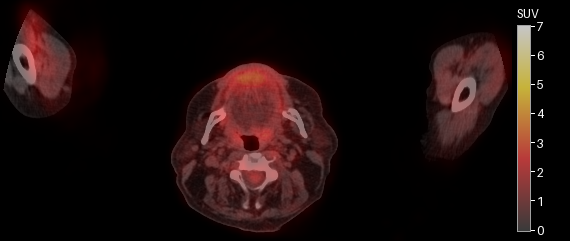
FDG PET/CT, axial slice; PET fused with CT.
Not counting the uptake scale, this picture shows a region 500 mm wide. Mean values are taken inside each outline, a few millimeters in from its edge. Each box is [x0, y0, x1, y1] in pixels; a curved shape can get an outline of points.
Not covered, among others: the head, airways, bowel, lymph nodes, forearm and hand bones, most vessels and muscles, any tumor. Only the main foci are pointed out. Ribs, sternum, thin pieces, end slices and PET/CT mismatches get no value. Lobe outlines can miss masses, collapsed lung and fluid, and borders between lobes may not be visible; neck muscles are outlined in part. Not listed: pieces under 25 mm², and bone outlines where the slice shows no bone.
Level of the upper cervical spine.
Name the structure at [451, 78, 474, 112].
Left humerus, SUVmean 0.8.
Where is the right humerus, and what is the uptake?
At [13, 44, 36, 83]; SUVmean 0.8.
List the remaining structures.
Cervical vertebrae (parts of two levels): [251, 153, 259, 157] and [239, 155, 277, 180] and [231, 170, 239, 177] and [234, 176, 248, 192] and [260, 180, 270, 189] and [255, 201, 260, 208]
There is a focus of increased uptake at the level of the upper neck, over 4 cm in front of the spine, near the midline (peak SUV 3.2 in this picture), at [234, 70, 266, 85].